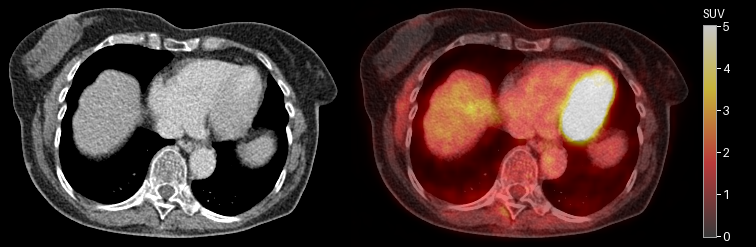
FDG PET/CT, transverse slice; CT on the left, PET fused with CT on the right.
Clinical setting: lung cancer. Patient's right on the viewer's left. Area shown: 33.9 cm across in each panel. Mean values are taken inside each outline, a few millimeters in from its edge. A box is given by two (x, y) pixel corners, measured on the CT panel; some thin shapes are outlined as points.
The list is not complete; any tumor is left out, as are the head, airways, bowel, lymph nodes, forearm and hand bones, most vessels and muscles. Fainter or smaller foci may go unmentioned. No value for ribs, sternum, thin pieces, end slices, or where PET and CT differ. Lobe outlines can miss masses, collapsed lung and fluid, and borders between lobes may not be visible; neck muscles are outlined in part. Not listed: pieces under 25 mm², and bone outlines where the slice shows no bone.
Level of the lung bases and upper abdomen.
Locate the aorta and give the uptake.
At (189, 148)-(216, 179); mean SUV 2.0, below the liver.
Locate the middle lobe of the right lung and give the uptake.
Outline (115, 45) (168, 51) (171, 57) (154, 72) (144, 88) (127, 71) (103, 68) (68, 104) (66, 95) (78, 68) (95, 52); mean SUV 0.5, well below the liver.
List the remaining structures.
Right atrium: (146, 82)-(193, 130); mean SUV 2.0, below the liver
Right ventricle: (168, 58)-(239, 116); mean SUV 1.9, below the liver
Sternum: (165, 40)-(192, 50)
Spleen: (249, 138)-(270, 159)
Left ventricle: (223, 71)-(257, 119); above the display maximum of SUV 5
Left ribs: (258, 54)-(271, 68) and (278, 80)-(288, 94) and (286, 103)-(293, 116) and (286, 126)-(291, 144) and (274, 171)-(285, 191) and outline (186, 187) (190, 199) (201, 208) (223, 217) (234, 217) (236, 219) (233, 221) (217, 221) (199, 210) (194, 210) (185, 195)
Right paraspinal muscles: (117, 205)-(157, 225); mean SUV 1.4
Liver: (74, 71)-(139, 153); mean SUV 2.6
Right ribs: (97, 37)-(111, 48) and (68, 63)-(79, 79) and (58, 88)-(67, 102) and (58, 106)-(65, 119) and (55, 128)-(60, 147) and (57, 169)-(76, 199) and outline (146, 181) (149, 185) (137, 204) (116, 210) (101, 207) (116, 205) (128, 200) (142, 188)
Upper lobe of the left lung: (262, 77)-(285, 121)
Lower lobe of the left lung: outline (285, 112) (287, 153) (273, 187) (264, 198) (236, 214) (238, 204) (235, 201) (223, 202) (222, 205) (229, 208) (226, 214) (209, 210) (201, 204) (192, 182) (208, 181) (222, 153) (239, 157) (235, 167) (239, 173) (265, 168) (275, 155) (277, 138) (270, 128) (260, 128) (262, 118) (271, 122) (272, 117) (285, 117); mean SUV 0.8, well below the liver
Left paraspinal muscles: (168, 209)-(208, 228); mean SUV 1.2
Lower lobe of the right lung: (60, 125)-(159, 201); mean SUV 0.8, well below the liver
Heart muscle: (200, 66)-(264, 139); above the display maximum of SUV 5
Vertebrae (parts of two levels): (145, 148)-(193, 214) and (152, 199)-(173, 218); mean SUV 1.7
IVC: (155, 120)-(182, 137)